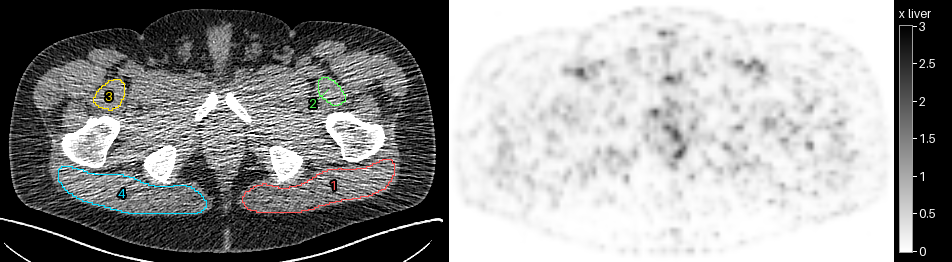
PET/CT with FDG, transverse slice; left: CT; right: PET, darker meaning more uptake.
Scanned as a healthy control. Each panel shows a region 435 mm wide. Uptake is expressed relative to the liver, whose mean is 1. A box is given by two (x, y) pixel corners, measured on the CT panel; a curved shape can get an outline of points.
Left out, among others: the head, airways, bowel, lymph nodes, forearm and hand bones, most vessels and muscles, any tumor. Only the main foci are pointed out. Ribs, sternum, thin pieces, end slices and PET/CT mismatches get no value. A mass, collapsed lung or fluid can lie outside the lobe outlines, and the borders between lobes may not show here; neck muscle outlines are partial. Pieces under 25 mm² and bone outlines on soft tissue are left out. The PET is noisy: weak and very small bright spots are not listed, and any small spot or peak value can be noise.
The slice passes through the pelvis.
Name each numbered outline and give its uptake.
1: left gluteus maximus, mean uptake 0.2 times the liver's
2: left iliopsoas, mean uptake 0.1 times the liver's
3: right iliopsoas, mean uptake 0.3 times the liver's
4: right gluteus maximus, mean uptake 0.2 times the liver's
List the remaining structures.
Left ischium: (269, 145)-(301, 181); mean uptake 0.5 times the liver's
Left pubic bone: outline (229, 91) (234, 94) (251, 117) (254, 123) (252, 127) (242, 124) (232, 109) (225, 104) (225, 94); mean uptake 0.4 times the liver's
Right ischium: (144, 145)-(177, 182); mean uptake 0.5 times the liver's
Right pubic bone: (193, 93)-(217, 122)
Left femur: (325, 112)-(384, 162); mean uptake 0.4 times the liver's
Right femur: (62, 116)-(120, 167); mean uptake 0.3 times the liver's